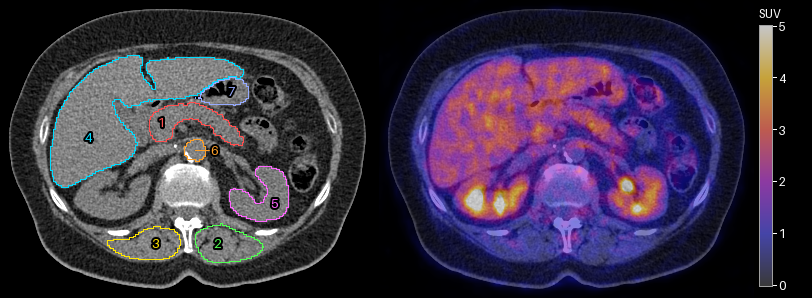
FDG PET/CT, axial slice; left: CT; right: fused PET/CT.
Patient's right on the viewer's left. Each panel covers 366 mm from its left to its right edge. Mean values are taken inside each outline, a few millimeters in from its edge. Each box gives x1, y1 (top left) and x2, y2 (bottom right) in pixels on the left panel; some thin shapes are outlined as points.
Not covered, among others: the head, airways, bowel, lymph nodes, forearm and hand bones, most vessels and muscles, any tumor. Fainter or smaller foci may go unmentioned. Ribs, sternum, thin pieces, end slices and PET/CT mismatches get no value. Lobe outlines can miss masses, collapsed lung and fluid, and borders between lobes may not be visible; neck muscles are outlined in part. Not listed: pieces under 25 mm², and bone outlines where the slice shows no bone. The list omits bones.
The slice passes through the abdomen.
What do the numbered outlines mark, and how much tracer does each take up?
1: pancreas, mean SUV 2.5, similar to the liver
2: left paraspinal muscles, mean SUV 0.9
3: right paraspinal muscles, mean SUV 0.9
4: liver, mean SUV 2.4
5: left kidney, mean SUV 2.9, above the liver
6: aorta, mean SUV 1.7, below the liver
7: stomach with its contents, mean SUV 2.3, similar to the liver
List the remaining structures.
Gallbladder: x1=113 y1=100 x2=132 y2=122
Right kidney: x1=75 y1=171 x2=149 y2=219; mean SUV 3.9, above the liver
IVC: x1=149 y1=143 x2=168 y2=156
Left psoas muscle: x1=215 y1=194 x2=219 y2=207
Right psoas muscle: x1=153 y1=199 x2=160 y2=210
On PET there is increased uptake at x1=242 y1=179 x2=253 y2=192 and x1=253 y1=203 x2=265 y2=213, in or next to the left kidney (highest among them: peak above the display maximum of SUV 5). Increased uptake in or close to the right kidney lies at x1=86 y1=188 x2=104 y2=212, x1=114 y1=192 x2=128 y2=214 and x1=132 y1=194 x2=134 y2=205; highest among them: peak above the display maximum of SUV 5.